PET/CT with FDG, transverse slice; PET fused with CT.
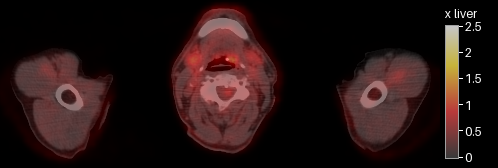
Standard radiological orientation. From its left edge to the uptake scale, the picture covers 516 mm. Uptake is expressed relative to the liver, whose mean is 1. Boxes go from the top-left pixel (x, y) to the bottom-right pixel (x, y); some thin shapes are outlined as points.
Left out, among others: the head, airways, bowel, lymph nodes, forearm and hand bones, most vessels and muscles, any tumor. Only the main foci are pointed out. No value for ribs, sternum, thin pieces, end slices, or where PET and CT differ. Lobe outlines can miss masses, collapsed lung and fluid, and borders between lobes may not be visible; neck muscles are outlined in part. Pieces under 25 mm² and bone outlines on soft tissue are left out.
Level of the middle cervical spine.
| Structure | Location | Uptake |
|---|---|---|
| left humerus | (361, 80) to (387, 106) | mean uptake 0.3 times the liver's |
| right humerus | (55, 83) to (82, 109) | mean uptake 0.2 times the liver's |
| cervical vertebra | (200, 74) to (248, 110) | - |